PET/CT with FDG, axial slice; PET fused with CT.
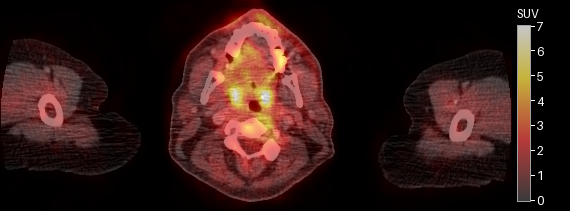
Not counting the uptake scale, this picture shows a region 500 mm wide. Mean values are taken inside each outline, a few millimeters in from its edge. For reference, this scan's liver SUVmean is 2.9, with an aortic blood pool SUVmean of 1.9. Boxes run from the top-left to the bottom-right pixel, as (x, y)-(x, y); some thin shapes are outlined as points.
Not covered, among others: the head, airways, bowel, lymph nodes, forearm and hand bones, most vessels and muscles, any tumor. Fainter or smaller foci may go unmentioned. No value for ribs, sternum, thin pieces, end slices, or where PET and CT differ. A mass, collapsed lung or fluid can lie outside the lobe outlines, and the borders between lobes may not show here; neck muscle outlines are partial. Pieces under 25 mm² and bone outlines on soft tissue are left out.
Level of the upper cervical spine.
On this slice:
- Left humerus: (449, 109)-(473, 142); SUVmean 1.3
- Right humerus: (39, 94)-(63, 127); SUVmean 1.6
- Cervical vertebrae (parts of two levels): (224, 118)-(266, 137) and (226, 137)-(243, 156) and (264, 140)-(278, 159) and (259, 147)-(269, 156) and (247, 154)-(258, 157); SUVmean 3.8
A focus of increased uptake lies at the level of the upper neck, near the midline, in front of the spine, at (227, 72)-(273, 109); peak above SUV 7, the top of the scale. Focal uptake at the level of the upper neck, over 4 cm in front of the spine, at (275, 50)-(285, 68): peak SUV 5.4 in this picture. There is a focus of increased uptake at the level of the upper neck, over 4 cm in front of the spine, near the midline (peak SUV 4.9 in this picture), at (231, 46)-(254, 67). A focus of increased uptake lies at the level of the upper neck, over 4 cm in front of the spine, at (259, 15)-(269, 25); peak SUV 4.2 in this picture.